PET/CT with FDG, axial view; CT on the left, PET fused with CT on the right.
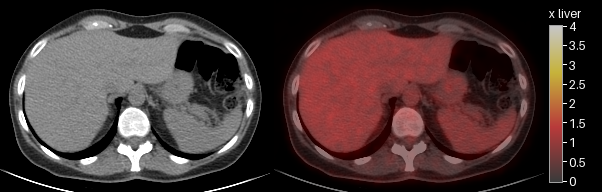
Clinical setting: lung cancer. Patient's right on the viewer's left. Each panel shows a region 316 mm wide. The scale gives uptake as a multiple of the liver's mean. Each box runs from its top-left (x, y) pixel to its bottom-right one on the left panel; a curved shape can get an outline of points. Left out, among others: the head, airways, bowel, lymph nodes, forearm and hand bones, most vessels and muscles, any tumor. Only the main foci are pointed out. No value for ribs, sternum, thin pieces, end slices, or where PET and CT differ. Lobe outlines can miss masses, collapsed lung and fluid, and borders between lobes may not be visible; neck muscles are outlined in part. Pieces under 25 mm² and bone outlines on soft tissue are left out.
Level of the lung bases and upper abdomen.
[{"structure": "liver", "location": "(25, 31) to (180, 151)", "uptake": "here 1.0 times the whole liver's mean"}, {"structure": "lower lobe of the left lung", "location": "(156, 134) to (202, 158)"}, {"structure": "lower lobe of the right lung", "location": "outline (116, 120) (115, 133) (101, 151) (82, 158) (67, 158) (57, 153) (78, 153) (90, 148) (106, 136) and (116, 99) to (120, 107) and (31, 129) to (47, 147)"}, {"structure": "spleen", "location": "(163, 108) to (240, 152)", "uptake": "about 0.8 x liver"}, {"structure": "stomach with its contents", "location": "(156, 62) to (193, 104)", "uptake": "about 0.7 x liver"}, {"structure": "aorta", "location": "(129, 89) to (144, 104)", "uptake": "about 0.8 x liver"}, {"structure": "IVC", "location": "(108, 84) to (116, 92)"}, {"structure": "left paraspinal muscles", "location": "(140, 152) to (180, 172)", "uptake": "about 0.4 x liver"}, {"structure": "right paraspinal muscles", "location": "(91, 152) to (129, 172)", "uptake": "about 0.4 x liver"}, {"structure": "vertebrae (parts of two levels)", "location": "(119, 108) to (149, 135) and (144, 142) to (150, 146) and (118, 144) to (125, 149) and outline (142, 146) (151, 148) (138, 158) (137, 165) (139, 169) (132, 170) (130, 158) (126, 154) (119, 152) (119, 150) (129, 148) (135, 152)"}, {"structure": "right ribs", "location": "(31, 40) to (45, 56) and (18, 76) to (24, 93) and (19, 111) to (27, 130) and (41, 146) to (57, 158) and (80, 157) to (97, 163)"}, {"structure": "left ribs", "location": "(227, 43) to (240, 57) and (245, 75) to (251, 88) and (247, 100) to (252, 115) and (219, 137) to (236, 152) and (170, 156) to (188, 162)"}]